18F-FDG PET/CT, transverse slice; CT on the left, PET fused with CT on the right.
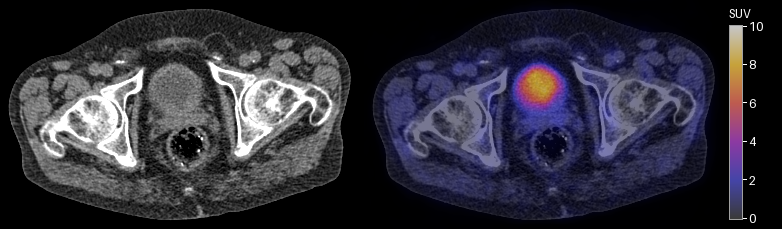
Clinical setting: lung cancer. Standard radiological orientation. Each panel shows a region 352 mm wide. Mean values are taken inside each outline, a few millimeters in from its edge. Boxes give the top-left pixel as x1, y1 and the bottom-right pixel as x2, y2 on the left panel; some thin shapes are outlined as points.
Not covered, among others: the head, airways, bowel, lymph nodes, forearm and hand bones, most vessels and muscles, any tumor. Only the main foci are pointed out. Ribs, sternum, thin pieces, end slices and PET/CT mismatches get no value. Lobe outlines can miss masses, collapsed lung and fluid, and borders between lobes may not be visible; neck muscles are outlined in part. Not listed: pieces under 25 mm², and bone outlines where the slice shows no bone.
Pelvic level.
Bladder, x1=149 y1=64 x2=202 y2=109, SUV up to 8.4 here. Left femoral artery: x1=250 y1=50 x2=260 y2=61. Right femoral artery at x1=88 y1=64 x2=100 y2=75. Left femoral vein at x1=239 y1=53 x2=251 y2=66. Right femoral vein at x1=99 y1=64 x2=112 y2=77. Left gluteus maximus, outline 319,130 326,130 328,138 317,161 305,171 249,194 229,198 213,195 216,179 247,165 266,161, mean SUV 0.7. The right gluteus maximus is at x1=39 y1=156 x2=168 y2=203, mean SUV 0.7. The right gluteus medius is at x1=25 y1=111 x2=40 y2=137. Left iliopsoas muscle, x1=269 y1=55 x2=289 y2=77, mean SUV 1.0. The right iliopsoas muscle is at x1=67 y1=75 x2=87 y2=92, mean SUV 0.9. Left acetabulum, superior pubic ramus and ischium outline 207,62 224,70 254,75 254,84 246,88 240,103 253,118 271,124 271,131 259,138 248,154 240,157 235,154 238,124 232,91 212,77: mean SUV 0.9. Right acetabulum, superior pubic ramus and ischium x1=98 y1=70 x2=143 y2=166: mean SUV 0.9. Coccyx or lowest sacrum at x1=185 y1=187 x2=192 y2=194. Left femur, x1=244 y1=78 x2=332 y2=126, mean SUV 0.4. Right femur x1=41 y1=95 x2=117 y2=156: mean SUV 0.4.